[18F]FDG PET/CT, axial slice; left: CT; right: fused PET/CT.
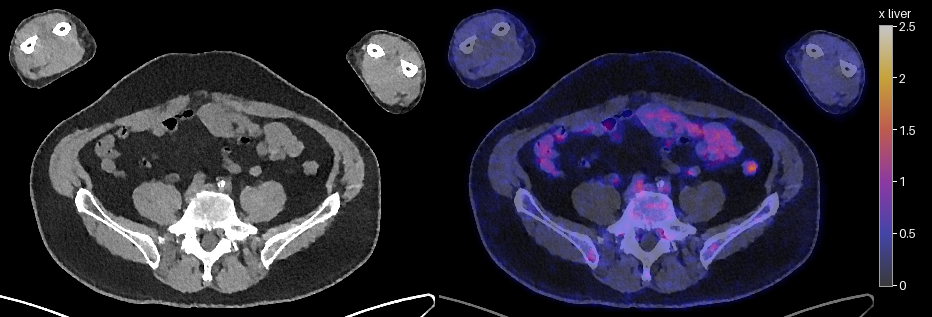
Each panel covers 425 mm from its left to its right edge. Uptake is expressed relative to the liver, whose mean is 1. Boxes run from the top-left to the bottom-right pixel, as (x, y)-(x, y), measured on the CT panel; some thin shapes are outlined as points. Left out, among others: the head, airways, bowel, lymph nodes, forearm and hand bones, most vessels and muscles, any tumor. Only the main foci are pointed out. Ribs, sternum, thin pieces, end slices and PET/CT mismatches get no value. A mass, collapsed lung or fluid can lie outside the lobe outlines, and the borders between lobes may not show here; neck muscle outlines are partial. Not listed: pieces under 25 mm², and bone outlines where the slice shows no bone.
Level of the iliac crests.
| Structure | Location | Uptake |
|---|---|---|
| left common iliac artery | (219, 179)-(231, 190) | - |
| right common iliac artery | (194, 172)-(205, 185) | - |
| left common iliac vein | (199, 183)-(216, 191) | - |
| right common iliac vein | (185, 185)-(198, 199) | - |
| left deep back muscles | (215, 252)-(261, 290) | mean uptake 0.2 times the liver's |
| right deep back muscles | (162, 248)-(201, 288) | mean uptake 0.2 times the liver's |
| left gluteus medius | outline (320, 223) (327, 223) (328, 227) (313, 244) (293, 255) (280, 258) (289, 243) | mean uptake 0.2 times the liver's |
| right gluteus medius | outline (83, 215) (130, 242) (141, 254) (141, 261) (125, 258) (97, 241) (82, 224) | mean uptake 0.2 times the liver's |
| left psoas | (240, 182)-(282, 219) | mean uptake 0.1 times the liver's |
| right psoas | (135, 183)-(181, 221) | mean uptake 0.1 times the liver's |
| right iliacus | (115, 217)-(147, 230) | - |
| left ilium | outline (335, 191) (340, 196) (337, 212) (289, 241) (275, 254) (266, 269) (261, 263) (261, 251) (267, 239) (305, 222) | mean uptake 0.5 times the liver's |
| right ilium | outline (80, 187) (90, 191) (97, 206) (112, 221) (126, 230) (149, 236) (159, 254) (156, 269) (149, 266) (146, 257) (129, 239) (77, 209) (75, 193) | mean uptake 0.5 times the liver's |
| sacrum | (158, 236)-(165, 243) | - |
| vertebra | outline (203, 193) (228, 197) (238, 220) (255, 228) (255, 232) (246, 233) (242, 238) (227, 235) (225, 227) (211, 230) (199, 226) (189, 228) (197, 246) (206, 253) (211, 253) (221, 240) (228, 240) (231, 245) (231, 252) (224, 253) (211, 265) (209, 279) (203, 278) (203, 262) (184, 252) (192, 236) (185, 230) (180, 233) (169, 230) (181, 220) (190, 202) | mean uptake 0.6 times the liver's |